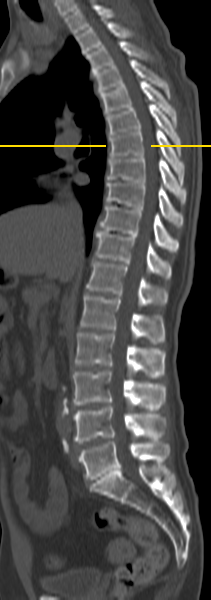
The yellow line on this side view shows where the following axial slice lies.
The slice is at T7.
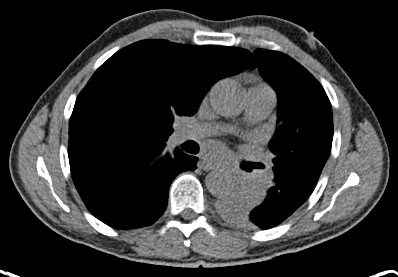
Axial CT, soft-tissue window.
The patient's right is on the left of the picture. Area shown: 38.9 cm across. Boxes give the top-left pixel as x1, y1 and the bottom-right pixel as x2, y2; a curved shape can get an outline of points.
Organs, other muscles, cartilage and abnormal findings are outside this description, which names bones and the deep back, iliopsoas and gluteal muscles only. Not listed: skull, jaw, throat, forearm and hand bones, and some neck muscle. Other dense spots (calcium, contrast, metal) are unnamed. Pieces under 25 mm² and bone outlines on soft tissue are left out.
On this slice:
- Part of T6: x1=184 y1=239 x2=189 y2=246
- T7: x1=170 y1=175 x2=203 y2=214 and x1=166 y1=219 x2=215 y2=235
- Left rib 4: x1=323 y1=81 x2=337 y2=107
- Left rib 5: x1=332 y1=133 x2=339 y2=157
- Left rib 6: x1=308 y1=179 x2=325 y2=209
- Left rib 7: x1=252 y1=225 x2=287 y2=240
- Right rib 4: x1=94 y1=48 x2=116 y2=67
- Right rib 5: x1=64 y1=96 x2=74 y2=118
- Right rib 6: x1=60 y1=147 x2=70 y2=178
- Right rib 7: x1=86 y1=215 x2=117 y2=235
- Sternum: x1=193 y1=30 x2=234 y2=45
- Left scapula: x1=315 y1=173 x2=358 y2=219
- Right scapula: x1=37 y1=157 x2=68 y2=210
- Left paraspinal muscles: x1=192 y1=231 x2=236 y2=252
- Right paraspinal muscles: x1=144 y1=230 x2=182 y2=252